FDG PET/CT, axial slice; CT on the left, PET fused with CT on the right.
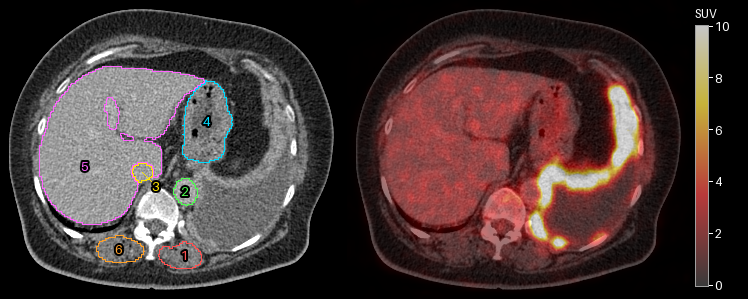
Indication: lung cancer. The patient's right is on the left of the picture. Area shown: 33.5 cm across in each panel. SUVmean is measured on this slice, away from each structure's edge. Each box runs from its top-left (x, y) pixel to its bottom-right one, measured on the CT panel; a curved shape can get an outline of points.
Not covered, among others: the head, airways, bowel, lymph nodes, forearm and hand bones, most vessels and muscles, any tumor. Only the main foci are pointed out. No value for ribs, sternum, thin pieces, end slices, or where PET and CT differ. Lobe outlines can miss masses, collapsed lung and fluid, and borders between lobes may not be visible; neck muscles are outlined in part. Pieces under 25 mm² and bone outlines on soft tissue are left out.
Abdomen.
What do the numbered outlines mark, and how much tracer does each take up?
1: left paraspinal muscles, mean SUV 1.1
2: aorta
3: IVC, mean SUV 1.6, below the liver
4: stomach with its contents, mean SUV 2.4; within 1 cm of its outline or inside it: peak above the display maximum of SUV 10
5: liver, mean SUV 2.3
6: right paraspinal muscles, mean SUV 0.9
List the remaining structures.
Lower lobe of the right lung: (95, 228) to (111, 231)
Portal or splenic vein: (105, 98) to (118, 128)
Vertebrae (parts of two levels): (139, 188) to (178, 236) and (134, 222) to (147, 233) and (136, 233) to (170, 259)
Right ribs: (56, 80) to (67, 93) and (38, 118) to (44, 134) and (35, 178) to (44, 204) and (64, 229) to (81, 237)
Left ribs: (287, 106) to (294, 120) and (292, 141) to (295, 154) and (282, 186) to (292, 205) and (178, 221) to (183, 231) and (232, 235) to (258, 250)
An area of increased uptake lies in the lower chest or upper abdomen, left of the midline, covering (181, 83) to (293, 249); peak above the display maximum of SUV 10. Focal uptake in the lower chest or upper abdomen, left of the midline, next to a left rib, at (245, 232) to (257, 241): SUV up to 5.3 here.